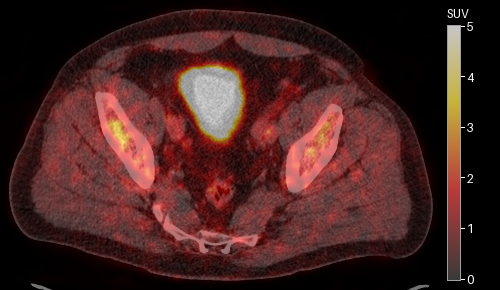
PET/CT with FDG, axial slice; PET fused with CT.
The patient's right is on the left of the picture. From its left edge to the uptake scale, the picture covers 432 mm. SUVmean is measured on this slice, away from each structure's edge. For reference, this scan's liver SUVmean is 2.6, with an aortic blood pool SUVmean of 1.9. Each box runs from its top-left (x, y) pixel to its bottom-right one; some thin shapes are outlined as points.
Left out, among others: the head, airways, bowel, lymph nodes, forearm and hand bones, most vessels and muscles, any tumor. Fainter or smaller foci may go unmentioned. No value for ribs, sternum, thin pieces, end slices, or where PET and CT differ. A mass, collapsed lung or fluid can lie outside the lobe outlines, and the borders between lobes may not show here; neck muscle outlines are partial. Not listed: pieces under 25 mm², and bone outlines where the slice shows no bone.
The slice passes through the pelvis.
The urinary bladder is at (200, 79) to (224, 95). Left external iliac artery at (252, 110) to (269, 134). Right external iliac artery: (169, 115) to (174, 122). Left external iliac vein at (255, 123) to (277, 143). Right external iliac vein, (167, 117) to (183, 139), SUVmean 1.6, below the liver. Left gluteus maximus, (253, 195) to (408, 263), SUVmean 0.7. Right gluteus maximus, (35, 175) to (166, 251), SUVmean 0.7. The left gluteus medius is at (306, 117) to (402, 209), SUVmean 0.8. The right gluteus medius is at (42, 103) to (109, 194), SUVmean 0.8. Left gluteus minimus, outline (356, 112) (371, 117) (362, 146) (339, 176) (321, 183) (323, 173) (343, 145) (347, 120), SUVmean 1.0. Right gluteus minimus outline (79, 92) (86, 93) (91, 100) (98, 129) (120, 158) (126, 176) (112, 168) (79, 131) (73, 109) (73, 98): SUVmean 0.9. Left iliopsoas, (278, 84) to (354, 142), SUVmean 0.8. Right iliopsoas (93, 73) to (163, 139): SUVmean 0.9. Left ilium (286, 104) to (342, 191): SUVmean 1.8. Right ilium (95, 92) to (154, 188) and (153, 204) to (162, 217): SUVmean 2.0. Sacrum outline (166, 217) (173, 226) (189, 235) (206, 230) (236, 238) (255, 235) (257, 239) (254, 245) (238, 240) (233, 242) (228, 253) (221, 251) (222, 243) (207, 243) (204, 253) (194, 239) (176, 239) (164, 226): SUVmean 0.9.
Increased uptake in or close to the urinary bladder lies at (180, 67) to (241, 138); peak above SUV 5, the top of the scale.